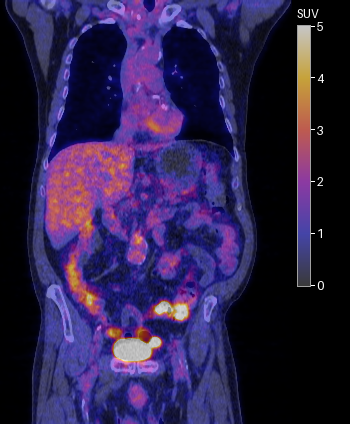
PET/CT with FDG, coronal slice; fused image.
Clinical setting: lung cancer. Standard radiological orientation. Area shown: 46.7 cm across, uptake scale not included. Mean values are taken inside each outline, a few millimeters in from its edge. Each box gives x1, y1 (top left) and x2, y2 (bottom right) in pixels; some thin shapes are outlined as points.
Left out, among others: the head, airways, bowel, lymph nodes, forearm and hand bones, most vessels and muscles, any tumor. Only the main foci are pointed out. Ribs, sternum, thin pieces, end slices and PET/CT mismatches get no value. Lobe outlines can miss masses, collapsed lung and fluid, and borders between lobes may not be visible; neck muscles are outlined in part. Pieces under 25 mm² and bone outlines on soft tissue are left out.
The plane lies in the middle of the trunk.
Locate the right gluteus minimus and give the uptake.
At x1=51 y1=302 x2=61 y2=340; SUVmean 0.7.
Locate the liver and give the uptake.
At x1=45 y1=143 x2=134 y2=249 and x1=137 y1=144 x2=157 y2=151 and x1=159 y1=144 x2=164 y2=147; SUVmean 2.4.
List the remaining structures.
Left external iliac or femoral artery: x1=174 y1=340 x2=187 y2=372; SUVmean 1.4, below the liver
Right middle lobe: x1=62 y1=86 x2=120 y2=117; SUVmean 0.4, well below the liver
Myocardium: outline 168,109 176,109 183,114 183,128 176,138 156,140 149,134 149,129 153,133 165,135 166,133 171,133 177,125 174,114 166,112; SUVmean 1.6, below the liver
Left iliopsoas: x1=188 y1=306 x2=207 y2=365; SUVmean 0.8
Left pubic bone near the pubic tubercle: x1=137 y1=360 x2=158 y2=372; SUVmean 1.8
Left atrium: x1=140 y1=107 x2=162 y2=127
Pancreas: x1=165 y1=191 x2=178 y2=203 and x1=119 y1=203 x2=130 y2=211; SUVmean 1.7, below the liver
Left external iliac or femoral vein: x1=171 y1=349 x2=181 y2=374; SUVmean 1.4, below the liver
Right ribs: x1=99 y1=19 x2=113 y2=23 and x1=82 y1=24 x2=90 y2=33 and x1=69 y1=38 x2=76 y2=46 and x1=66 y1=54 x2=71 y2=63 and x1=64 y1=69 x2=68 y2=78 and x1=62 y1=86 x2=67 y2=98 and x1=57 y1=107 x2=63 y2=119 and x1=50 y1=133 x2=56 y2=145 and x1=43 y1=159 x2=47 y2=168 and x1=40 y1=186 x2=44 y2=196
Right clavicle: x1=107 y1=0 x2=123 y2=14; SUVmean 0.9
Right iliopsoas: x1=64 y1=302 x2=92 y2=376; SUVmean 0.9
Right gluteus medius: x1=45 y1=315 x2=52 y2=333
Inferior vena cava: x1=113 y1=124 x2=133 y2=149; SUVmean 1.5, below the liver
Right pubic bone: x1=109 y1=356 x2=134 y2=374; SUVmean 1.8
Right ilium: outline 51,283 59,285 59,290 68,311 73,340 65,339 62,313 53,298 46,295; SUVmean 1.0
Right external iliac artery: x1=94 y1=325 x2=100 y2=339
Right external iliac or femoral vein: x1=95 y1=334 x2=103 y2=352
Pulmonary artery: x1=141 y1=69 x2=162 y2=89; SUVmean 1.7, below the liver
Right atrium: x1=121 y1=111 x2=137 y2=132; SUVmean 1.7, below the liver
Left thyroid lobe: x1=144 y1=9 x2=154 y2=27
Aorta: x1=131 y1=45 x2=158 y2=80 and x1=128 y1=231 x2=147 y2=262 and x1=137 y1=92 x2=142 y2=98; SUVmean 1.9, below the liver
Left lower lobe: x1=176 y1=124 x2=233 y2=155; SUVmean 0.2, well below the liver
Left ribs: x1=177 y1=21 x2=191 y2=27 and x1=198 y1=30 x2=205 y2=38 and x1=210 y1=45 x2=217 y2=55 and x1=217 y1=62 x2=222 y2=70 and x1=219 y1=77 x2=223 y2=87 and x1=219 y1=96 x2=223 y2=108 and x1=224 y1=118 x2=230 y2=132 and x1=233 y1=146 x2=237 y2=160 and x1=232 y1=176 x2=237 y2=187
Urinary bladder: x1=115 y1=341 x2=150 y2=361; peak above SUV 5, the top of the scale
Left clavicle: x1=159 y1=4 x2=179 y2=23; SUVmean 1.0
Right upper lobe: x1=69 y1=24 x2=125 y2=91; SUVmean 0.4, well below the liver
Left ilium: x1=204 y1=295 x2=216 y2=322; SUVmean 1.0
Stomach: x1=155 y1=143 x2=201 y2=194; SUVmean 0.8, well below the liver
Right humerus: x1=40 y1=0 x2=54 y2=8
Right thyroid lobe: x1=134 y1=2 x2=143 y2=27
Portal and splenic vein: x1=156 y1=199 x2=162 y2=203
Left upper lobe: x1=163 y1=28 x2=223 y2=132; SUVmean 0.4, well below the liver
Left ventricle: x1=149 y1=113 x2=176 y2=134; SUVmean 2.3, similar to the liver
Right femoral vein: x1=90 y1=371 x2=94 y2=376
Right lower lobe: x1=48 y1=114 x2=118 y2=158; SUVmean 0.4, well below the liver
Increased uptake in or close to the urinary bladder lies at x1=113 y1=338 x2=160 y2=361; peak above SUV 5, the top of the scale.
Further areas of uptake in the abdomen or pelvis: x1=154 y1=302 x2=187 y2=320, x1=87 y1=295 x2=92 y2=303, x1=87 y1=221 x2=89 y2=226, x1=109 y1=330 x2=111 y2=335, x1=71 y1=272 x2=73 y2=275 and x1=69 y1=266 x2=72 y2=269; brightest of these: peak above SUV 5, the top of the scale.